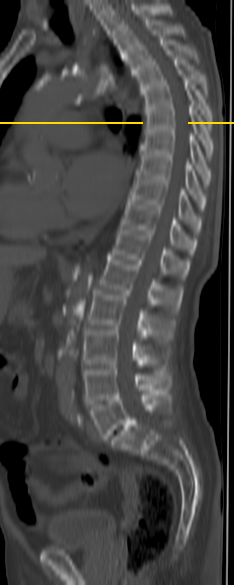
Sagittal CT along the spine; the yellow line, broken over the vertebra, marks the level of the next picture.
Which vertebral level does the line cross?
The slice is at T7.
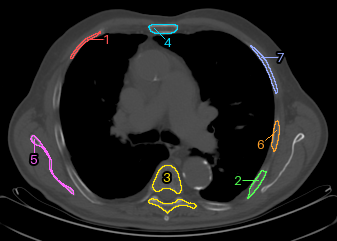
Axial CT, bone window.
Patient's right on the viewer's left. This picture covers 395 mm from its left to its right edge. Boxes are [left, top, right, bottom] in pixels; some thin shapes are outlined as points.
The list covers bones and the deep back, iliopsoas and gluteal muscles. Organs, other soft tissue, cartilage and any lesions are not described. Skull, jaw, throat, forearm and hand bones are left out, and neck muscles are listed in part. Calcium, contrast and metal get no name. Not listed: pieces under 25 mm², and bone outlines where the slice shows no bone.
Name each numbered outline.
1: right rib 4
2: left rib 6
3: T7
4: sternum
5: right scapula
6: left rib 5
7: left rib 4
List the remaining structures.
Part of T6: [164, 215, 168, 220]
Left rib 7: [205, 202, 229, 210]
Right rib 5: [53, 83, 60, 108]
Right rib 6: [55, 127, 64, 153]
Right rib 7: outline 68,169 75,173 95,199 101,203 92,202 79,190 72,180
Right rib 8: [140, 187, 152, 201]
Left scapula: outline 299,133 303,134 303,137 294,144 293,153 288,164 277,179 262,192 262,187 276,178 289,159 293,140
Left paraspinal muscles: [172, 208, 201, 219]
Right paraspinal muscles: [130, 205, 161, 218]